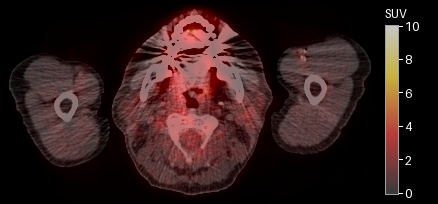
PET/CT with FDG, transverse slice; fused image.
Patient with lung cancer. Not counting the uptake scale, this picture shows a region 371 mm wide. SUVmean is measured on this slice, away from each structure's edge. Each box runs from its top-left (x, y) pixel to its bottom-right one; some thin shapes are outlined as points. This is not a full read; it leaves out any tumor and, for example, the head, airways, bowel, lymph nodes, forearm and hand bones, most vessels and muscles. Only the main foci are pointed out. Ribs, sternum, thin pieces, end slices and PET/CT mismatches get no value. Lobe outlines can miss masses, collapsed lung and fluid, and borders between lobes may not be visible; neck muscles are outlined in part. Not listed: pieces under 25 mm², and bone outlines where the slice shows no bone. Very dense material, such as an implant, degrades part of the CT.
Level of the upper cervical spine.
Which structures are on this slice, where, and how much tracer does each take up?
Left humerus, (304, 74) to (326, 104), SUVmean about 0.7. The right humerus is at (54, 91) to (77, 120), SUVmean about 0.6. Cervical vertebra, (167, 113) to (217, 147) and (184, 153) to (191, 161), SUVmean about 2.3.